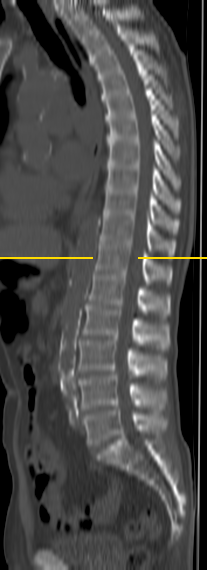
Sagittal CT along the spine; the yellow line, broken over the vertebra, marks the level of the next picture.
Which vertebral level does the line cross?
The line runs through the body of T12.
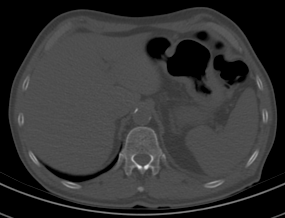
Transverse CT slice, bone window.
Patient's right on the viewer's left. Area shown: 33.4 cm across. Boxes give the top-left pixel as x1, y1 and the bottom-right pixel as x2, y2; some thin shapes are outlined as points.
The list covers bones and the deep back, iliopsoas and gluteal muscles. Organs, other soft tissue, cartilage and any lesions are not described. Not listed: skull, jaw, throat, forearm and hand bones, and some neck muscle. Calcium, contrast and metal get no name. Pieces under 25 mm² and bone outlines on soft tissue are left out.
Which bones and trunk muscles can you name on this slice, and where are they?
[{"structure": "T12 vertebra", "location": "x1=123 y1=127 x2=161 y2=175"}, {"structure": "left 8th rib", "location": "x1=256 y1=76 x2=262 y2=89"}, {"structure": "left 9th rib", "location": "x1=262 y1=110 x2=267 y2=123"}, {"structure": "left 10th rib", "location": "x1=246 y1=150 x2=258 y2=166"}, {"structure": "left 11th rib", "location": "x1=204 y1=180 x2=223 y2=187"}, {"structure": "right 8th rib", "location": "x1=22 y1=77 x2=28 y2=90"}, {"structure": "right 9th rib", "location": "x1=18 y1=113 x2=22 y2=126"}, {"structure": "right 10th rib", "location": "x1=29 y1=152 x2=39 y2=165"}, {"structure": "right 11th rib", "location": "x1=62 y1=181 x2=80 y2=188"}, {"structure": "right 12th rib", "location": "x1=119 y1=154 x2=123 y2=161"}, {"structure": "left deep back muscles", "location": "x1=146 y1=172 x2=198 y2=197"}, {"structure": "right deep back muscles", "location": "x1=89 y1=173 x2=136 y2=196"}]